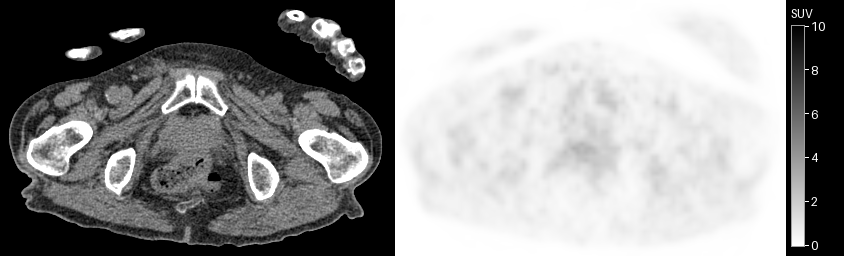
PET/CT with FDG, axial slice; CT on the left, PET in inverted gray scale on the right.
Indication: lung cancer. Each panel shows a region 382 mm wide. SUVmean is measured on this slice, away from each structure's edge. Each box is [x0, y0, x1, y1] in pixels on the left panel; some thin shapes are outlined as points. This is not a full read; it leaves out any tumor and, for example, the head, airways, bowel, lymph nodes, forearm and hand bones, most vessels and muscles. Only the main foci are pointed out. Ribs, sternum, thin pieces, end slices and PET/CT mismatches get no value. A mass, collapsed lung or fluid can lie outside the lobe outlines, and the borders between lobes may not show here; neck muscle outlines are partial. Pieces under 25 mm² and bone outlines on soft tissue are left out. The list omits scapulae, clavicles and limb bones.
Pelvic level.
[{"structure": "right iliac or femoral artery", "location": "[105, 87, 118, 101]"}, {"structure": "left gluteus maximus", "location": "[213, 185, 340, 233]", "uptake": "mean SUV 0.7"}, {"structure": "right gluteus maximus", "location": "[45, 182, 167, 229]", "uptake": "mean SUV 0.6"}, {"structure": "left iliopsoas muscle", "location": "[296, 104, 318, 124]", "uptake": "mean SUV 0.7"}, {"structure": "right iliopsoas muscle", "location": "[74, 99, 96, 118]", "uptake": "mean SUV 0.6"}, {"structure": "left pelvic bone", "location": "[248, 153, 278, 200] and [196, 74, 227, 115]", "uptake": "mean SUV 1.6"}, {"structure": "right pelvic bone", "location": "[105, 148, 135, 193] and [162, 73, 193, 113]", "uptake": "mean SUV 1.3"}]